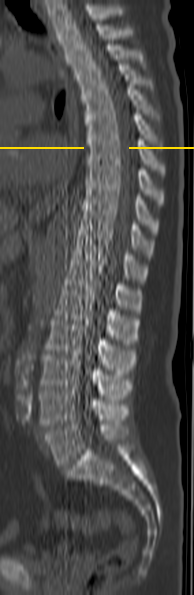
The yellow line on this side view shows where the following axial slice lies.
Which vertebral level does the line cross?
The line crosses the T7 vertebral body.
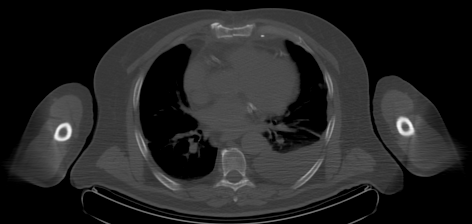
Axial CT, bone window.
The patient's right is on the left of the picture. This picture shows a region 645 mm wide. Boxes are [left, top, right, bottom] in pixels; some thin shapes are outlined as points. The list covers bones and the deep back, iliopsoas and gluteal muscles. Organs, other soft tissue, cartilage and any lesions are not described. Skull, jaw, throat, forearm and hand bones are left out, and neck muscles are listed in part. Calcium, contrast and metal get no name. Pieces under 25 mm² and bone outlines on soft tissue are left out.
The T7 vertebra is at [222, 148, 245, 175] and [214, 177, 254, 190]. Left 4th rib: [303, 45, 312, 52]. Left 5th rib at [325, 72, 332, 96]. Left 6th rib at [326, 117, 334, 142]. Left 7th rib: outline 321,158 322,160 315,172 301,185 293,188 294,184. The right 5th rib is at [133, 76, 142, 107]. Right 6th rib: [135, 130, 147, 159]. Right 7th rib at [154, 173, 180, 189]. Sternum at [220, 25, 251, 38]. Left humerus at [396, 116, 414, 136]. Right humerus: [53, 122, 72, 142]. The left deep back muscles are at [239, 188, 268, 201]. Right deep back muscles at [198, 187, 231, 201].